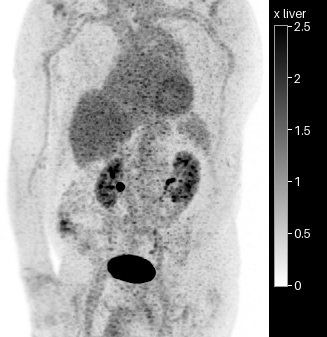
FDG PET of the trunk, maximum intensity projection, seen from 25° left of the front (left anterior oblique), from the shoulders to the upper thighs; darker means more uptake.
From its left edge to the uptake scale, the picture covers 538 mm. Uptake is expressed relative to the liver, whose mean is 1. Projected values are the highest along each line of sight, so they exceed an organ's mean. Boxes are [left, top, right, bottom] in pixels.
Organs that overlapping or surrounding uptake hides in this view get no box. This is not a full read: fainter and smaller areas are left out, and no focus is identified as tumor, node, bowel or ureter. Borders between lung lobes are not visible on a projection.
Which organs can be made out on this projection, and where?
From top to bottom:
- Heart: [99, 57, 196, 115]; peak uptake 2.2 times the liver's mean
- Liver: [66, 86, 147, 164]; projected value about 1.4 x the liver's mean
- Spleen: [171, 108, 213, 150]; projected value about 1.0 x the liver's mean
- Right kidney: [93, 145, 127, 206]; peak above 2.5 times the liver's mean, the top of the scale
- Left kidney: [162, 143, 201, 203]; peak above 2.5 times the liver's mean, the top of the scale
- Urinary bladder: [106, 250, 156, 284]; peak above 2.5 times the liver's mean, the top of the scale
Further increased uptake at [60, 220, 67, 225] (peak uptake 2.4 times the liver's mean) lies outside the named organs, though on this projection it may overlap them.